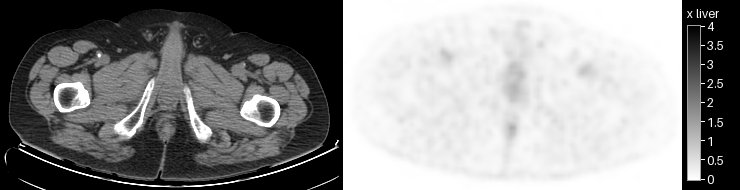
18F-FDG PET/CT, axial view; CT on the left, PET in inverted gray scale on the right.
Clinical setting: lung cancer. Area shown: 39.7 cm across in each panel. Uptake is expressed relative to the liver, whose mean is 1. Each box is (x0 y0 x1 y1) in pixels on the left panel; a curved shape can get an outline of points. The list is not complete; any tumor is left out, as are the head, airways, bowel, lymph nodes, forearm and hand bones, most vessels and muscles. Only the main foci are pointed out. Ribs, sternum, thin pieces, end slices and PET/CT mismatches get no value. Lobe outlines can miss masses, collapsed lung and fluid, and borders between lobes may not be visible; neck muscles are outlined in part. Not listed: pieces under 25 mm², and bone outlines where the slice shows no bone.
The slice passes through the pelvis.
| Structure | Location | Uptake |
|---|---|---|
| left gluteus maximus | (197 135 281 165) | mean uptake 0.3 times the liver's |
| right gluteus maximus | (53 124 131 160) | mean uptake 0.3 times the liver's |
| left iliopsoas | (248 85 260 95) | - |
| right iliopsoas | (76 73 87 83) | - |
| left inferior pubic (ischiopubic) ramus and ischium | outline 185,87 189,91 195,113 210,130 210,135 204,140 198,138 192,127 184,94 | - |
| right inferior pubic (ischiopubic) ramus and ischium | outline 152,79 154,84 141,124 130,137 124,138 114,127 135,109 | mean uptake 0.3 times the liver's |
| left femur | (241 94 279 127) | mean uptake 0.2 times the liver's |
| right femur | (53 82 89 112) | mean uptake 0.2 times the liver's |